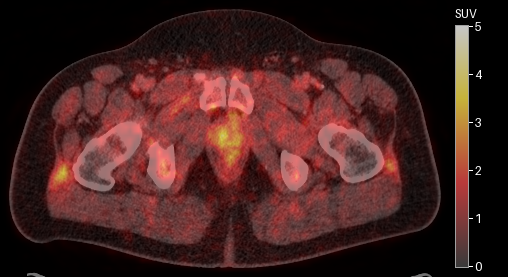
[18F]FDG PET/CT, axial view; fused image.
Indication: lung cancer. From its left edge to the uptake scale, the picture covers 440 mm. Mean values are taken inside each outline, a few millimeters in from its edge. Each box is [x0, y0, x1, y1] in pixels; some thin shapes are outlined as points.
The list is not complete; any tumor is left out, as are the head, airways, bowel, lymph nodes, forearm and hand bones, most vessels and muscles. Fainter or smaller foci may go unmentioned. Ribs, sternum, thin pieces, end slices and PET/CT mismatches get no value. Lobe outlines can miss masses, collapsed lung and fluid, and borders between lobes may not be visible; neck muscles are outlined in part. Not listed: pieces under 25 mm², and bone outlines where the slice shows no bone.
Pelvic level.
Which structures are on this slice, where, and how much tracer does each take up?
Anatomy and uptake:
- Right femoral vein: [145, 79, 153, 87]
- Left gluteus maximus: [252, 178, 396, 241]; mean SUV 0.7
- Right gluteus maximus: [54, 187, 208, 241]; mean SUV 0.8
- Left iliopsoas muscle: [317, 92, 350, 120]; mean SUV 1.0
- Right iliopsoas muscle: [103, 90, 133, 118]; mean SUV 0.8
- Left ischium: [281, 150, 308, 189]; mean SUV 1.3
- Left pubis: [229, 75, 252, 113]; mean SUV 1.4
- Right ischium: [147, 146, 174, 188]; mean SUV 1.6
- Right pubis: [196, 74, 225, 110]; mean SUV 1.6
- Left femur: [318, 123, 383, 182]; mean SUV 0.7
- Right femur: [73, 118, 147, 190]; mean SUV 0.8